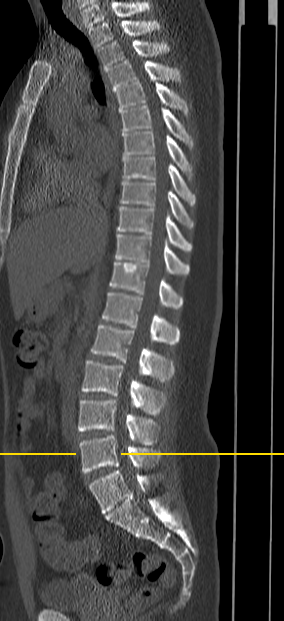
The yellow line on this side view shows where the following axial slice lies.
Level: L5.
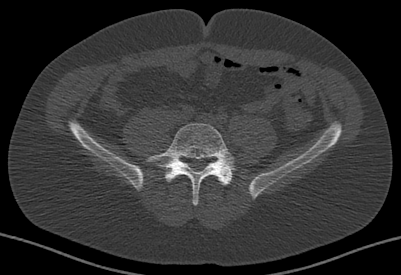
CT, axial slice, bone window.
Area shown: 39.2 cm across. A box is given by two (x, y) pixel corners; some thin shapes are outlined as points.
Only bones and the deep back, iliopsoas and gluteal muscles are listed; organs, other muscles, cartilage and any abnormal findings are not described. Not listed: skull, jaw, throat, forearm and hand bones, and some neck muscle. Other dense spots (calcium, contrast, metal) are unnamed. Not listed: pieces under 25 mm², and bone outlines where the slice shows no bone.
L5 vertebra at (147, 123)-(232, 205). Left ilium: outline (335, 120) (342, 124) (342, 133) (336, 143) (270, 183) (254, 199) (249, 196) (247, 187) (253, 178) (299, 157). Right ilium: outline (69, 118) (74, 118) (96, 143) (139, 167) (145, 180) (142, 190) (137, 190) (114, 166) (81, 145) (67, 126). Left deep back muscles at (201, 184)-(246, 226). The right deep back muscles are at (146, 177)-(189, 222). The left gluteus medius is at outline (321, 157) (326, 160) (316, 173) (285, 190) (269, 193) (270, 187) (278, 181). The right gluteus medius is at outline (81, 150) (114, 167) (125, 182) (115, 182) (93, 170) (84, 159). Left psoas at (227, 115)-(274, 157). Right psoas at (123, 109)-(172, 154). Right iliacus at (96, 137)-(122, 154).